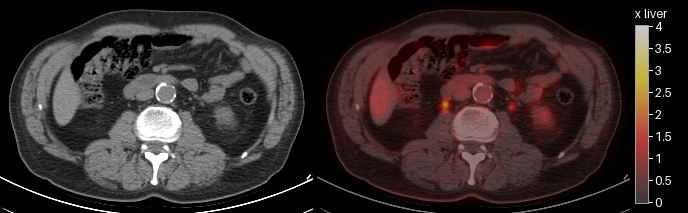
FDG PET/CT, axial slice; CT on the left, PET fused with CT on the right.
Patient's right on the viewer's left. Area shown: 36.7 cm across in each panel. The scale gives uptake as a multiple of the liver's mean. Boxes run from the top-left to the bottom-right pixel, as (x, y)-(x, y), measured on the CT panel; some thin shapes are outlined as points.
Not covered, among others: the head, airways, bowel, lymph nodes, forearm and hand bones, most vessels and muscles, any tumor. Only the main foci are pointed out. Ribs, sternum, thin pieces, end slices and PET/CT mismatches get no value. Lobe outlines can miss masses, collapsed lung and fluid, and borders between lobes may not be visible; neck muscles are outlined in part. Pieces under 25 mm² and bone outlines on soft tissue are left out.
Abdominal level.
[{"structure": "left kidney", "location": "(214, 107)-(234, 124)"}, {"structure": "liver", "location": "(53, 67)-(79, 124)", "uptake": "mean uptake on this slice 0.9 times the whole liver's mean"}, {"structure": "aorta", "location": "(155, 84)-(175, 102)", "uptake": "mean uptake 0.7 times the liver's"}, {"structure": "inferior vena cava", "location": "(136, 88)-(153, 100)"}, {"structure": "left deep back muscles", "location": "(161, 154)-(220, 189)", "uptake": "mean uptake 0.2 times the liver's"}, {"structure": "right deep back muscles", "location": "(88, 153)-(149, 188)", "uptake": "mean uptake 0.3 times the liver's"}, {"structure": "left psoas", "location": "(180, 113)-(202, 147)", "uptake": "mean uptake 0.2 times the liver's"}, {"structure": "right psoas", "location": "(110, 112)-(132, 144)", "uptake": "mean uptake 0.4 times the liver's"}, {"structure": "vertebrae (parts of two levels)", "location": "(137, 107)-(179, 137) and outline (146, 153) (154, 155) (162, 153) (166, 155) (166, 158) (157, 166) (155, 184) (152, 183) (154, 174) (153, 164) (145, 156)", "uptake": "mean uptake 0.5 times the liver's"}]
There is increased uptake outside the named organs at (125, 101)-(130, 109) (peak uptake 2.8 times the liver's mean).